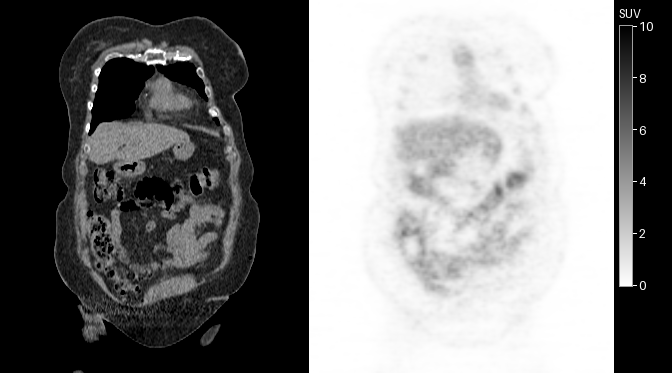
PET/CT with FDG, coronal slice; left: CT; right: PET, darker meaning more uptake.
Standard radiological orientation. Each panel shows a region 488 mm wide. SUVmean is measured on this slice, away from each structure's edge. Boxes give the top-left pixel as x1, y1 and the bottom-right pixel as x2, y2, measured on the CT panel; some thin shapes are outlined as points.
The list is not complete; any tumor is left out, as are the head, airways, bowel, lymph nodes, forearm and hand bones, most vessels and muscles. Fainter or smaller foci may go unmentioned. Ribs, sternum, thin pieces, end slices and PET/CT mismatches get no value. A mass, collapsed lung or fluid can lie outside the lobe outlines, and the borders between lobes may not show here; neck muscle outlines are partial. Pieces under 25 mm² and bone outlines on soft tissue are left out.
The plane lies in the front part of the trunk.
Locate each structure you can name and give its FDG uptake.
On this slice:
Liver: x1=89 y1=122 x2=188 y2=164; SUVmean 2.8
Right lower lobe: x1=90 y1=126 x2=95 y2=132
Right middle lobe: x1=90 y1=75 x2=148 y2=125; SUVmean 0.5
Left upper lobe: outline 179,64 180,66 183,64 184,66 192,67 195,76 203,84 203,95 206,98 200,96 194,87 167,78 158,68 163,67 165,69 and x1=215 y1=120 x2=218 y2=123; SUVmean 0.5
Right upper lobe: x1=101 y1=60 x2=152 y2=76; SUVmean 0.4
Stomach: x1=114 y1=161 x2=145 y2=175 and x1=172 y1=141 x2=193 y2=160; SUVmean 3.1
Right ventricle: x1=152 y1=79 x2=188 y2=110; SUVmean 1.6
Sternum: x1=144 y1=49 x2=166 y2=65
Right ribs: x1=106 y1=54 x2=118 y2=59 and x1=95 y1=69 x2=100 y2=76 and x1=92 y1=86 x2=96 y2=93 and x1=89 y1=103 x2=91 y2=110 and x1=86 y1=124 x2=89 y2=132 and x1=84 y1=146 x2=89 y2=151
Left ribs: x1=196 y1=67 x2=203 y2=76 and x1=213 y1=109 x2=218 y2=113
There is increased uptake outside the named organs at x1=197 y1=174 x2=214 y2=186, x1=186 y1=186 x2=192 y2=196, x1=92 y1=229 x2=97 y2=235 and x1=172 y1=206 x2=176 y2=207 (highest among them: peak SUV 5.9 in this picture).